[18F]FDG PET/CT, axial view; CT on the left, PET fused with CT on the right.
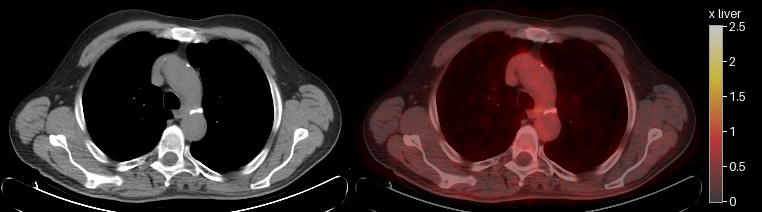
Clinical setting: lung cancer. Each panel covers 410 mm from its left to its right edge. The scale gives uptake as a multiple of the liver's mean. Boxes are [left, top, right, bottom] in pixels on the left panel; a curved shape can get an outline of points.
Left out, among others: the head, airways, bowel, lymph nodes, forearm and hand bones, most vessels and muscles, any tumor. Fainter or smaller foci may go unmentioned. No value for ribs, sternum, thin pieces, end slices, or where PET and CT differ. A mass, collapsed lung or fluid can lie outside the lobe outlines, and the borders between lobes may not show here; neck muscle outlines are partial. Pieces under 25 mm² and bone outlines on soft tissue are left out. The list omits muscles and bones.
Chest.
The left lower lobe is at [191, 137, 250, 171], mean uptake 0.2 times the liver's. Left upper lobe, [187, 39, 273, 159], mean uptake 0.2 times the liver's. The right upper lobe is at [83, 33, 176, 160], mean uptake 0.2 times the liver's. Aorta, [164, 57, 200, 104] and [181, 112, 206, 141], mean uptake 0.7 times the liver's.